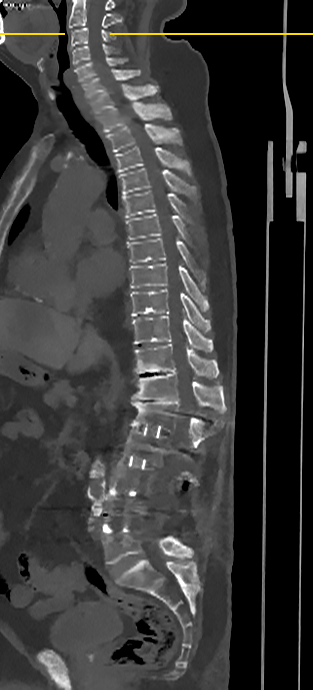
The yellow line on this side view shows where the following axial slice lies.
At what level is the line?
The slice is at C3.
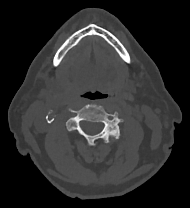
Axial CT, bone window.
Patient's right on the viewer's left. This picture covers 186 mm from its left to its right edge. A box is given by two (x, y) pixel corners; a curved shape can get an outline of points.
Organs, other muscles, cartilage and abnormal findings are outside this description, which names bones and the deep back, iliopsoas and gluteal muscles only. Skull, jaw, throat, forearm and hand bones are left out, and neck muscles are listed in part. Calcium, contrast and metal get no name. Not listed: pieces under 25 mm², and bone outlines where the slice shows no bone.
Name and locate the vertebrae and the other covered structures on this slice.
| Structure | Location |
|---|---|
| C3 vertebra | (65, 104)-(123, 148) |